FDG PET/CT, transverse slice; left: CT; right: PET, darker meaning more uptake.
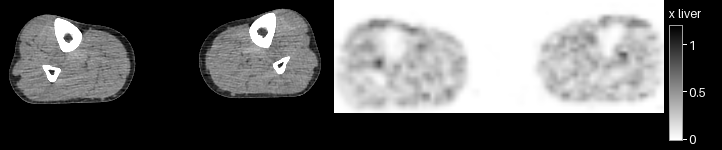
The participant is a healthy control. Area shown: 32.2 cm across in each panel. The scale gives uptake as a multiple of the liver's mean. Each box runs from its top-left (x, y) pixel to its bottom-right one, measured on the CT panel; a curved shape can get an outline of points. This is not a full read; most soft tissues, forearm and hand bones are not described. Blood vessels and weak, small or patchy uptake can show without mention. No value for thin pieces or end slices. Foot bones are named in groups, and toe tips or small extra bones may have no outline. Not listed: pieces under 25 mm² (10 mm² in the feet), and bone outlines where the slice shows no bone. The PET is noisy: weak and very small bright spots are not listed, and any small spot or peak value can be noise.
The slice passes through the lower legs.
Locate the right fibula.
At (43, 64) to (59, 81).
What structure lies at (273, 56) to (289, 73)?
Left fibula.
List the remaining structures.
Right tibia: (54, 18) to (81, 52); mean uptake 0.2 times the liver's
Left tibia: (249, 13) to (276, 48); mean uptake 0.3 times the liver's